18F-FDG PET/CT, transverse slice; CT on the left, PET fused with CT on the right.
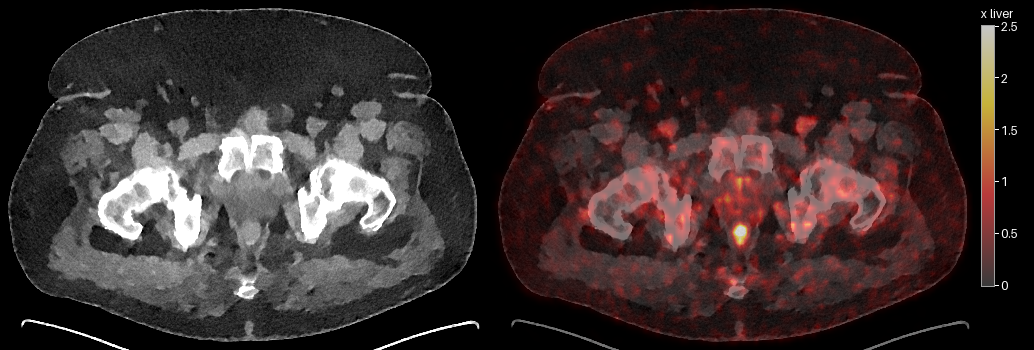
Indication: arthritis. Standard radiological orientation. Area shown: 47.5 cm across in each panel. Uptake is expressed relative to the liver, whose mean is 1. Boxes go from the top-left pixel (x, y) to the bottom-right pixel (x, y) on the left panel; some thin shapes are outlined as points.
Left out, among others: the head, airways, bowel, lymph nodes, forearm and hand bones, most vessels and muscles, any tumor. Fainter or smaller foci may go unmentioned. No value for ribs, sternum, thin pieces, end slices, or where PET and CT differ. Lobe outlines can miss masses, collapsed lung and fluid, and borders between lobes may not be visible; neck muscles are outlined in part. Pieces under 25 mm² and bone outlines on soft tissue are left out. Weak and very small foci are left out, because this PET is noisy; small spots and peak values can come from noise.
Pelvic level.
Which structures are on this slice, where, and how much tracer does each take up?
The left femoral artery is at (319, 120) to (327, 128). Left femoral vein at (307, 120) to (319, 136). The right femoral vein is at (176, 121) to (187, 136). The left gluteus maximus is at (273, 223) to (436, 309), about 0.2 x liver. Right gluteus maximus (56, 232) to (226, 314): about 0.2 x liver. Left iliopsoas muscle, (333, 126) to (369, 165), about 0.2 x liver. The right iliopsoas muscle is at (133, 133) to (161, 163), about 0.2 x liver. Left acetabulum and ischium (298, 188) to (340, 241): about 0.5 x liver. Left pubis (249, 134) to (282, 175): about 0.4 x liver. The right ischium is at (172, 195) to (201, 248), about 0.5 x liver. Right pubis, (218, 137) to (247, 181), about 0.4 x liver. Coccyx or lowest sacrum at (238, 280) to (254, 299). The left femur is at (315, 159) to (396, 231), about 0.4 x liver. Right femur, (97, 166) to (181, 239), about 0.3 x liver.
There is also increased uptake at (244, 226) to (255, 240) (peak above the display maximum of 2.5 x liver), outside the named organs.